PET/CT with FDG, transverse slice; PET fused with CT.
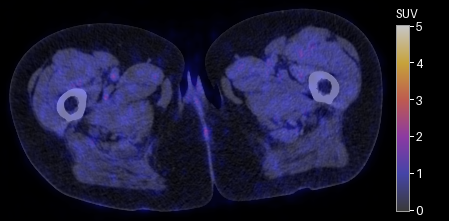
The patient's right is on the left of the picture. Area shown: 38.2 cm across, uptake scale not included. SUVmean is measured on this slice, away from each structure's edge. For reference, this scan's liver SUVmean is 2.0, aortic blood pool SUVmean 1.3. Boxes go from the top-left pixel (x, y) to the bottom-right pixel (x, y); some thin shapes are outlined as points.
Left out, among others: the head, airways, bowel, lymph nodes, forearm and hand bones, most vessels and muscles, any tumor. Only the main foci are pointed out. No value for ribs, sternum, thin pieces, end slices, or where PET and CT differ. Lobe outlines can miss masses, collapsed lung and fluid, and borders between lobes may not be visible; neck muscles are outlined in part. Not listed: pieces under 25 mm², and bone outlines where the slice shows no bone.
Level of the upper thighs, below the pelvic bones.
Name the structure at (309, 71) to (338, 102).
Left femur, mean SUV 0.7.
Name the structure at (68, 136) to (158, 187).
Right gluteus maximus, mean SUV 0.6.
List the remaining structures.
Right femur: (57, 88) to (86, 120); mean SUV 0.6
Left gluteus maximus: (273, 119) to (341, 170); mean SUV 0.5